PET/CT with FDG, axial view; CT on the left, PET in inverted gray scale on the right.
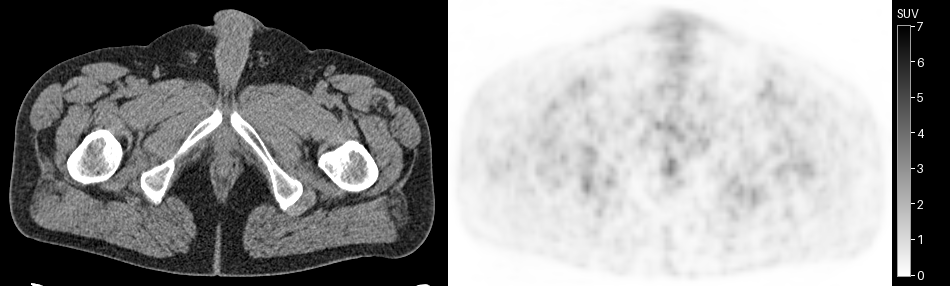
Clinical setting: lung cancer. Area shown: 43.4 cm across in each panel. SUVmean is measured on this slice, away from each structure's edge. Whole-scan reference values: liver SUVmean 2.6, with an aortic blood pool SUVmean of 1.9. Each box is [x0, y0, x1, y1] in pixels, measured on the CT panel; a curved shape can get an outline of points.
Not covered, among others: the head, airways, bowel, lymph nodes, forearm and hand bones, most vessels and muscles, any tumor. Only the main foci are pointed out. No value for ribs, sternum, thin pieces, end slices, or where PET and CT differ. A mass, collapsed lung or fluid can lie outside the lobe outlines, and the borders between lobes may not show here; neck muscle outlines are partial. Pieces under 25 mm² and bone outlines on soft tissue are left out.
Pelvis.
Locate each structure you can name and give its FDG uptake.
Structures:
- Left gluteus maximus: [247, 201, 395, 256]; SUVmean 0.6
- Right gluteus maximus: [41, 187, 192, 254]; SUVmean 0.6
- Left iliopsoas: [335, 120, 354, 139]; SUVmean 0.8
- Right iliopsoas: [98, 103, 120, 128]; SUVmean 1.1
- Left ischium and pubic bone: outline 233,110 254,129 275,165 302,186 300,196 288,208 281,208 269,172 230,122; SUVmean 1.4
- Right ischium and pubic bone: outline 216,109 222,118 218,125 174,158 174,168 162,199 153,202 142,189 142,173 171,160 195,127; SUVmean 1.4
- Left femur: [319, 141, 377, 191]; SUVmean 1.3
- Right femur: [67, 129, 122, 184]; SUVmean 1.1